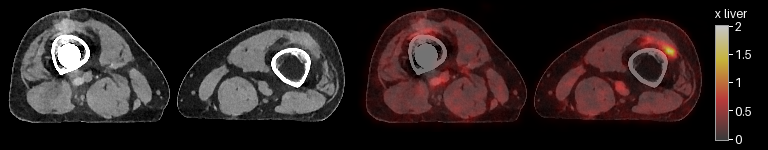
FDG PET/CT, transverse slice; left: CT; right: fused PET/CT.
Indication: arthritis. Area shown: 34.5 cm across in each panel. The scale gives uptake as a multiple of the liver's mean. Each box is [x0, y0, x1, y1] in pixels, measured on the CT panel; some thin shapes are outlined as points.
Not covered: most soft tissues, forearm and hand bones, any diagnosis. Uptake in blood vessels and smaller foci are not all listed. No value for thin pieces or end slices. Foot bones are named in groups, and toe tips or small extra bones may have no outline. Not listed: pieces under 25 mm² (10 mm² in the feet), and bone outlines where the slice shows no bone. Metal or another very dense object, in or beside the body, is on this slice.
Thigh level.
[{"structure": "left femur", "location": "[272, 47, 311, 86]", "uptake": "mean uptake 0.1 times the liver's"}, {"structure": "right femur", "location": "[52, 34, 89, 72]", "uptake": "mean uptake 0.1 times the liver's"}]
Focal uptake in the left thigh, next to the left femur, at [305, 45, 318, 56]: peak uptake 1.7 times the liver's mean. Blood vessels and other physiologic uptake can look like this, as can disease.